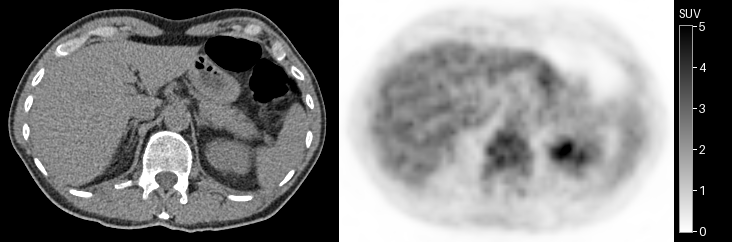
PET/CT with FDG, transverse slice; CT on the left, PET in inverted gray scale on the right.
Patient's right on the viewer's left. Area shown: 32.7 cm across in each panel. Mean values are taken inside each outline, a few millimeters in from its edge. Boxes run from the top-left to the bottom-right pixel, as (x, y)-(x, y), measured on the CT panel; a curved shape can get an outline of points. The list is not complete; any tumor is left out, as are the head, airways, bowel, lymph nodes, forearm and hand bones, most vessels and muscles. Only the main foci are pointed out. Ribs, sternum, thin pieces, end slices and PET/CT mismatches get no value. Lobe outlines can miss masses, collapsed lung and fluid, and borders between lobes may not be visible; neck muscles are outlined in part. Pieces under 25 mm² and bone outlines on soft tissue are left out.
Abdomen.
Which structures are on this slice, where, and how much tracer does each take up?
On this slice:
Left adrenal gland: (196, 116)-(212, 126)
Right adrenal gland: (124, 119)-(139, 143)
Left kidney: (208, 141)-(249, 172); SUVmean about 3.9
Liver: (30, 41)-(199, 184); SUVmean about 2.4
Pancreas: (199, 96)-(256, 138); SUVmean about 1.9
Spleen: (256, 104)-(306, 187); SUVmean about 1.8
Stomach: (188, 54)-(239, 103); SUVmean about 2.4
Aorta: (164, 104)-(190, 129); SUVmean about 2.2
Inferior vena cava: (131, 102)-(153, 120); SUVmean about 2.0
Portal and splenic vein: (128, 74)-(136, 83)
Left deep back muscles: (173, 190)-(246, 221); SUVmean about 0.7
Right deep back muscles: (94, 191)-(159, 218); SUVmean about 0.8
Vertebrae (parts of two levels): (116, 131)-(190, 203) and (160, 213)-(167, 217); SUVmean about 3.1 away from the focus
Right ribs: (57, 47)-(66, 53) and (33, 68)-(42, 84) and (25, 96)-(32, 110) and (23, 124)-(29, 138) and (34, 159)-(46, 173) and (70, 190)-(90, 197)
Left ribs: (291, 67)-(303, 78) and (307, 94)-(312, 107) and (307, 131)-(310, 146) and (281, 170)-(293, 184) and (230, 196)-(250, 200)
On PET there is increased uptake at (215, 142)-(233, 159), in or next to the left kidney (peak over SUV 5, where the scale ends).
A focus of increased uptake lies in the spine, at (164, 139)-(171, 143); peak SUV 4.2 in this picture.